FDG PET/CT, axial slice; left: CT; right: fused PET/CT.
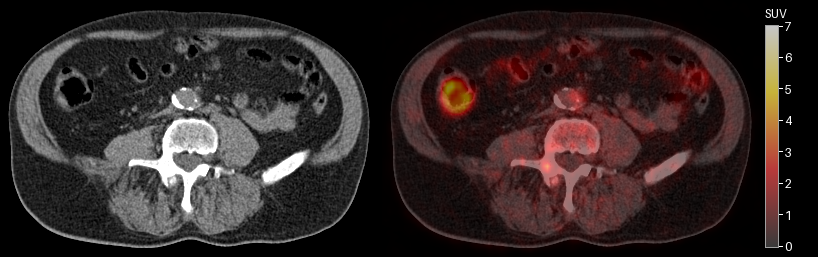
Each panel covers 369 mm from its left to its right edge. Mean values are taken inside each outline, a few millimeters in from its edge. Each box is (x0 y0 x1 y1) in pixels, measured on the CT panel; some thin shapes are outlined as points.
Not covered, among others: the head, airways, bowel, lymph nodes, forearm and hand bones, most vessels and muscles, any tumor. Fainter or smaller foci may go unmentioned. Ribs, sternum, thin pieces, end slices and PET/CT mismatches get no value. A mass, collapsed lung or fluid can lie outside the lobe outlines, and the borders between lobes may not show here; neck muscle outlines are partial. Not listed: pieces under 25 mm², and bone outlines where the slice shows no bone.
Level of the iliac crests.
Outlined structures:
Aorta: (174 89 199 108); SUVmean about 1.5
Left deep back muscles: (195 178 260 231); SUVmean about 0.7
Right deep back muscles: (112 178 180 232); SUVmean about 0.6
Left psoas: (215 116 254 164); SUVmean about 0.9
Right psoas: (109 127 153 163); SUVmean about 0.9
Left ilium: (263 150 308 183); SUVmean about 0.8
Vertebra: outline 178,119 208,122 217,133 213,152 200,154 184,149 171,153 171,160 186,173 193,172 198,165 208,167 206,174 197,175 189,187 189,211 181,206 184,181 179,172 167,175 166,184 156,168 129,164 132,159 159,159 163,155 164,135 and (215 167 222 175); SUVmean about 1.8
There is also increased uptake at (73 93 87 108) and (62 82 73 96) (highest among them: peak SUV 5.4 in this picture), outside the named organs.